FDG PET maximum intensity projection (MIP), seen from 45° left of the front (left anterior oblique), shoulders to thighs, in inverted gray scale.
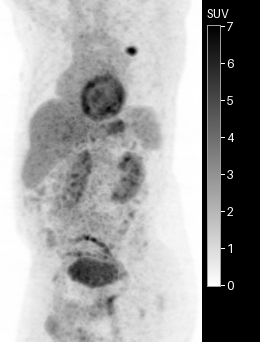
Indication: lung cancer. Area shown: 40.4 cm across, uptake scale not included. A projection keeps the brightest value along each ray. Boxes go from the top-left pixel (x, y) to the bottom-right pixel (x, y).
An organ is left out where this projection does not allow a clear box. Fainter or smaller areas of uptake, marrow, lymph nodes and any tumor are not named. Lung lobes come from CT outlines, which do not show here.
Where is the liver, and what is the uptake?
At (19, 98) to (103, 191); projected value about SUV 3.1.
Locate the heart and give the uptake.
At (54, 65) to (128, 122); peak over SUV 7, where the scale ends.
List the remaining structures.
Urinary bladder: (66, 254) to (120, 290); peak SUV 6.4 in this picture
Left kidney: (108, 149) to (147, 206); peak SUV 6.3 in this picture
Right kidney: (55, 146) to (95, 213); peak SUV 5.3 in this picture
Spleen: (117, 106) to (162, 152); projected value about SUV 2.4
A focus of increased uptake lies in the left lung field, in or next to the left lower lobe, at (125, 46) to (138, 56); peak over SUV 7, where the scale ends.
Further areas of uptake project over the abdomen or pelvis at (75, 235) to (106, 247), (105, 296) to (115, 309), (103, 245) to (110, 255) and (74, 251) to (83, 257); brightest of these: peak SUV 6.8 in this picture.